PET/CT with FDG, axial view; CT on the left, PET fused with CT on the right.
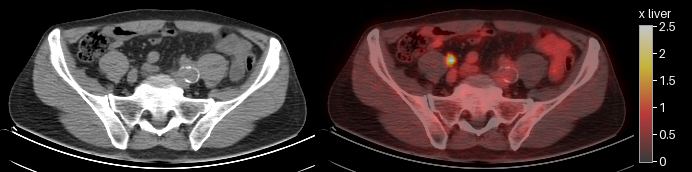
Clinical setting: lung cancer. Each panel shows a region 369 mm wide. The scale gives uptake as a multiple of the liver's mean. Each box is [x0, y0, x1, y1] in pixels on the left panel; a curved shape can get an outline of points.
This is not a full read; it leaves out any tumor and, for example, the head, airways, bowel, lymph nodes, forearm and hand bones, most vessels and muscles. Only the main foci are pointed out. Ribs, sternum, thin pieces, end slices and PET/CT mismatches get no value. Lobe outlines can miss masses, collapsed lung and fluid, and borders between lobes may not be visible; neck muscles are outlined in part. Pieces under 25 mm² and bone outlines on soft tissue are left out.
Pelvis.
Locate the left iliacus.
Outline 262,61 259,74 249,87 226,99 217,96 217,92 241,85.
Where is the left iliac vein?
At [171, 70, 189, 88].
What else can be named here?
Right psoas: [100, 52, 128, 80]; mean uptake 0.3 times the liver's
Right ilium: outline 56,29 65,65 74,80 90,94 109,96 108,107 127,134 125,148 116,147 112,143 99,116 53,65 48,37; mean uptake 0.4 times the liver's
Left iliac artery: [181, 60, 198, 82]; mean uptake 0.6 times the liver's
Right deep back muscles: [130, 130, 155, 148]; mean uptake 0.3 times the liver's
Right gluteus maximus: [58, 115, 106, 145]; mean uptake 0.3 times the liver's
Left deep back muscles: [163, 130, 187, 149]; mean uptake 0.3 times the liver's
Right iliacus: outline 67,56 87,76 104,86 106,91 94,93 83,87 71,74 66,63; mean uptake 0.3 times the liver's
Left psoas: [196, 54, 225, 85]; mean uptake 0.3 times the liver's
Right iliac vein: [127, 69, 137, 83]
Sacrum: [109, 84, 212, 135]; mean uptake 0.5 times the liver's
Left gluteus maximus: [209, 128, 249, 146]; mean uptake 0.2 times the liver's
Right gluteus medius: outline 38,62 44,63 99,118 100,126 82,121 46,103 38,96 33,84 33,71; mean uptake 0.3 times the liver's
Left gluteus medius: outline 283,67 286,70 286,85 282,101 276,109 232,129 216,129 227,116 265,87; mean uptake 0.3 times the liver's
Right iliac artery: [149, 53, 155, 60]
Left ilium: outline 272,38 280,46 277,68 272,76 227,112 212,127 200,146 194,149 189,137 194,127 211,109 213,101 233,100 256,81 266,62; mean uptake 0.5 times the liver's
There is also increased uptake at [129, 56, 134, 62] (peak above 2.5 times the liver's mean, the top of the scale), outside the named organs.